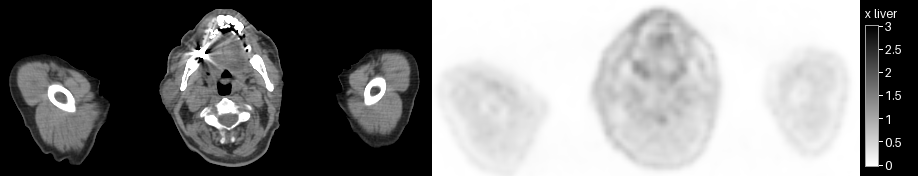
PET/CT with FDG, axial view; left: CT; right: PET, darker meaning more uptake.
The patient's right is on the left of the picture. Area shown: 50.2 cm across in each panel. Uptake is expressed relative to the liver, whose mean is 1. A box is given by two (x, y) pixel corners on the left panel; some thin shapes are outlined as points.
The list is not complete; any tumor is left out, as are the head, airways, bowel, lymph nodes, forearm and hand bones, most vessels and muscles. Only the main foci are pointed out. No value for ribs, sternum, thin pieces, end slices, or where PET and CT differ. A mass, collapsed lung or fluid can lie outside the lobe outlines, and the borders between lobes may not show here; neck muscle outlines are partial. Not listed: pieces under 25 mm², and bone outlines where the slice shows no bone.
Level of the upper cervical spine.
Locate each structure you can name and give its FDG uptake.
[{"structure": "left humerus", "location": "(364, 78)-(385, 104)", "uptake": "mean uptake 0.3 times the liver's"}, {"structure": "right humerus", "location": "(48, 85)-(74, 112)", "uptake": "mean uptake 0.4 times the liver's"}, {"structure": "cervical vertebrae (parts of two levels)", "location": "(217, 99)-(235, 113) and (201, 108)-(208, 116) and (239, 113)-(248, 119) and (205, 116)-(215, 123) and (230, 118)-(245, 128) and (210, 119)-(223, 128)"}]